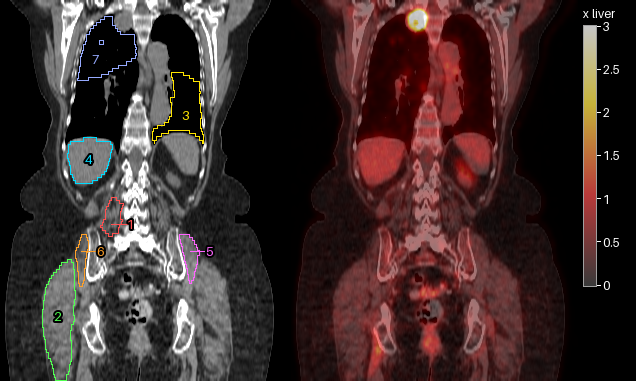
FDG PET/CT, coronal slice; left: CT; right: fused PET/CT.
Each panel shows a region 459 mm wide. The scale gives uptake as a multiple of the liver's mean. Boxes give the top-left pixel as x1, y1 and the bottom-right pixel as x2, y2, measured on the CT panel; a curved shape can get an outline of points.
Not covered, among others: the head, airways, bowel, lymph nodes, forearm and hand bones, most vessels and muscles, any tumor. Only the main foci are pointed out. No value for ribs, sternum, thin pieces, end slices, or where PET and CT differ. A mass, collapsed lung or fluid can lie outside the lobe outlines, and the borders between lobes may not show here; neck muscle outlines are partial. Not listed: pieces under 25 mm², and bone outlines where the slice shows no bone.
The plane lies in the back part of the trunk.
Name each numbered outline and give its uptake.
1: right deep back muscles, mean uptake 0.5 times the liver's
2: right gluteus maximus, mean uptake 0.4 times the liver's
3: left lower lobe, mean uptake 0.3 times the liver's
4: liver, mean uptake on this slice 1.0 times the whole liver's mean
5: left gluteus medius, mean uptake 0.4 times the liver's
6: right gluteus medius, mean uptake 0.4 times the liver's
7: right upper lobe, mean uptake 0.3 times the liver's
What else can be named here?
Left kidney: x1=167 y1=175 x2=179 y2=183
Right lower lobe: x1=66 y1=59 x2=137 y2=149; mean uptake 0.4 times the liver's
Right middle lobe: x1=76 y1=78 x2=96 y2=93
Left upper lobe: x1=152 y1=16 x2=199 y2=80; mean uptake 0.3 times the liver's
Spleen: x1=163 y1=134 x2=198 y2=174; mean uptake 0.8 times the liver's
Aorta: x1=147 y1=44 x2=169 y2=124; mean uptake 0.8 times the liver's
Left deep back muscles: x1=146 y1=194 x2=170 y2=230; mean uptake 0.3 times the liver's
Left gluteus maximus: x1=197 y1=262 x2=229 y2=380; mean uptake 0.4 times the liver's
Left hip bone: x1=172 y1=300 x2=194 y2=352; mean uptake 0.4 times the liver's
Left ilium: x1=167 y1=228 x2=184 y2=280; mean uptake 0.6 times the liver's
Right ilium: x1=86 y1=228 x2=103 y2=280; mean uptake 0.6 times the liver's
Right hip bone: x1=82 y1=303 x2=104 y2=355; mean uptake 0.5 times the liver's
Sacrum: x1=140 y1=240 x2=166 y2=271 and outline 108,244 129,244 129,246 115,253 113,268 108,268 104,274 104,265 100,259 104,253 108,252 and x1=124 y1=253 x2=145 y2=264; mean uptake 0.5 times the liver's
Left clavicle: x1=184 y1=0 x2=200 y2=11
Right clavicle: x1=94 y1=0 x2=102 y2=5
Left humerus: x1=208 y1=3 x2=223 y2=21
Right humerus: x1=61 y1=0 x2=79 y2=11
Left scapula: outline 195,6 207,9 208,18 212,22 217,22 215,31 216,96 214,102 211,102 213,81 206,34 200,19 192,18 190,15 190,9 194,9 and x1=217 y1=0 x2=224 y2=2; mean uptake 0.4 times the liver's
Right scapula: outline 80,0 82,11 71,31 61,81 63,93 61,93 60,81 63,68 61,49 63,22 61,16 62,12 72,12 73,9 76,9 and x1=86 y1=0 x2=91 y2=5; mean uptake 0.5 times the liver's
Vertebrae (parts of 14 levels): x1=130 y1=0 x2=136 y2=2 and x1=146 y1=0 x2=156 y2=2 and x1=119 y1=0 x2=135 y2=11 and x1=148 y1=0 x2=166 y2=11 and x1=133 y1=16 x2=151 y2=30 and x1=137 y1=31 x2=149 y2=40 and x1=141 y1=41 x2=145 y2=49 and x1=131 y1=97 x2=143 y2=108 and x1=126 y1=109 x2=147 y2=124 and x1=124 y1=125 x2=148 y2=140 and x1=122 y1=141 x2=149 y2=155 and x1=122 y1=159 x2=131 y2=174 and x1=138 y1=159 x2=148 y2=183 and x1=121 y1=172 x2=127 y2=186 and x1=143 y1=175 x2=149 y2=186 and x1=129 y1=178 x2=131 y2=183 and x1=126 y1=184 x2=142 y2=202 and x1=122 y1=194 x2=125 y2=199 and x1=143 y1=194 x2=147 y2=199 and x1=126 y1=200 x2=144 y2=218 and x1=122 y1=206 x2=126 y2=218 and x1=145 y1=209 x2=148 y2=218 and x1=124 y1=215 x2=146 y2=233 and x1=147 y1=225 x2=149 y2=230 and x1=118 y1=231 x2=149 y2=243; mean uptake 0.8 times the liver's
Right ribs: x1=107 y1=3 x2=121 y2=11 and x1=86 y1=22 x2=92 y2=30 and x1=81 y1=37 x2=84 y2=40 and x1=74 y1=59 x2=77 y2=65 and x1=72 y1=72 x2=75 y2=77 and x1=72 y1=81 x2=74 y2=86 and x1=71 y1=94 x2=74 y2=102 and x1=67 y1=116 x2=69 y2=124 and x1=62 y1=141 x2=64 y2=149 and x1=64 y1=169 x2=66 y2=177
Left ribs: x1=154 y1=12 x2=160 y2=18 and x1=187 y1=19 x2=192 y2=27 and x1=195 y1=34 x2=199 y2=40 and x1=198 y1=47 x2=202 y2=52 and x1=200 y1=59 x2=203 y2=65 and x1=200 y1=72 x2=203 y2=77 and x1=201 y1=84 x2=203 y2=90 and x1=201 y1=97 x2=203 y2=105 and x1=202 y1=119 x2=204 y2=127 and x1=203 y1=144 x2=205 y2=149 and x1=200 y1=169 x2=203 y2=177
Focal uptake in the chest, right of the midline, next to the right upper lobe and the spine, at x1=116 y1=9 x2=136 y2=30: peak over 3 x liver, where the scale ends.